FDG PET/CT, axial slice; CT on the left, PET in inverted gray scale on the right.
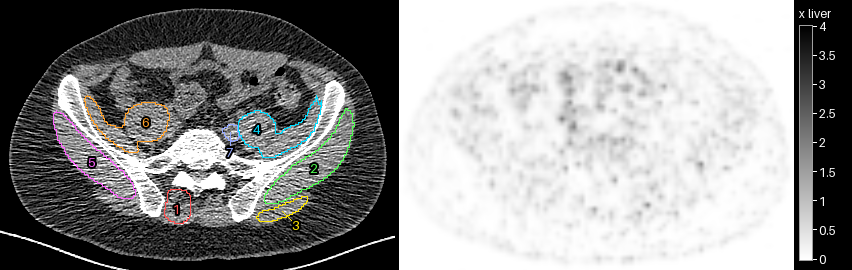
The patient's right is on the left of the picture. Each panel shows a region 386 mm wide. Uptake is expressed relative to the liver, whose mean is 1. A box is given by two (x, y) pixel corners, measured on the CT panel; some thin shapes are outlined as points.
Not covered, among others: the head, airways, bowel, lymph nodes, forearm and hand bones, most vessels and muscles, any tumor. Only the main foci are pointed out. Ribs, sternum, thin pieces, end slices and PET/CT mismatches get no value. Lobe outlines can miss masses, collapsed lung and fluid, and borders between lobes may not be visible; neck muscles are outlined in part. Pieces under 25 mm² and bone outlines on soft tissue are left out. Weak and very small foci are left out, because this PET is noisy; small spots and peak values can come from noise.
Pelvis.
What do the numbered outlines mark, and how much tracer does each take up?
1: right deep back muscles, mean uptake 0.2 times the liver's
2: left gluteus medius, mean uptake 0.3 times the liver's
3: left gluteus maximus, mean uptake 0.3 times the liver's
4: left iliopsoas, mean uptake 0.2 times the liver's
5: right gluteus medius, mean uptake 0.3 times the liver's
6: right iliopsoas, mean uptake 0.3 times the liver's
7: left iliac vein
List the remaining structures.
Left iliac artery: (236, 110)-(244, 118)
Right iliac artery: (165, 102)-(172, 114)
Right iliac vein: (165, 115)-(177, 135)
Left deep back muscles: (201, 193)-(227, 224); mean uptake 0.2 times the liver's
Right gluteus maximus: outline (97, 192) (123, 202) (133, 210) (133, 214) (125, 214) (113, 208) (106, 201) (97, 197)
Left ilium: outline (331, 79) (343, 88) (344, 101) (329, 132) (264, 187) (249, 217) (234, 220) (228, 201) (253, 180) (261, 162) (289, 155) (315, 131) (325, 84); mean uptake 0.4 times the liver's
Right ilium: outline (67, 75) (75, 76) (78, 81) (90, 123) (98, 134) (122, 153) (135, 156) (144, 174) (163, 196) (157, 217) (142, 211) (138, 189) (121, 165) (91, 140) (59, 106) (57, 88); mean uptake 0.4 times the liver's
Sacrum: outline (198, 130) (207, 130) (217, 136) (239, 158) (257, 161) (257, 174) (242, 178) (235, 172) (231, 174) (227, 165) (218, 160) (207, 168) (202, 164) (206, 158) (187, 161) (184, 155) (190, 150) (218, 152) (214, 151) (218, 148) (211, 144) (210, 138) and (141, 150)-(172, 174) and (202, 173)-(224, 188) and (174, 172)-(192, 184); mean uptake 0.4 times the liver's